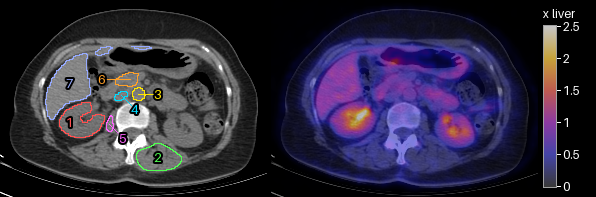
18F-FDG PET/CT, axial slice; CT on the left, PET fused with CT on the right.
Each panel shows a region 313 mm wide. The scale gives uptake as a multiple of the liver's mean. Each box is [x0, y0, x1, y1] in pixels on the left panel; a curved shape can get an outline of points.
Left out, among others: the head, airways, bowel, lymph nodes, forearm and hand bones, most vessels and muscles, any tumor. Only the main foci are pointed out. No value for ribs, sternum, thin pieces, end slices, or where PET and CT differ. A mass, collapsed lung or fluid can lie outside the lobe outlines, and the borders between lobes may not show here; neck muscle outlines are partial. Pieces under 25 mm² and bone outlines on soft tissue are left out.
Abdomen.
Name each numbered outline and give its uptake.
1: right kidney, mean uptake 1.3 times the liver's
2: left deep back muscles, mean uptake 0.3 times the liver's
3: aorta
4: inferior vena cava
5: right psoas
6: pancreas, mean uptake 0.8 times the liver's
7: liver, mean uptake on this slice 1.0 times the whole liver's mean
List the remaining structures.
Left kidney: [164, 113, 203, 146]; mean uptake 1.1 times the liver's
Stomach: [107, 46, 196, 78]; mean uptake 0.6 times the liver's
Right deep back muscles: [75, 143, 122, 167]; mean uptake 0.4 times the liver's
Left psoas: [150, 116, 156, 131]
Vertebrae (parts of two levels): [113, 102, 148, 147] and [138, 134, 147, 145] and [119, 139, 141, 164]
Right rib: [39, 78, 44, 86]
Increased uptake in or close to the right kidney lies at [80, 109, 96, 124]; peak above 2.5 times the liver's mean, the top of the scale.